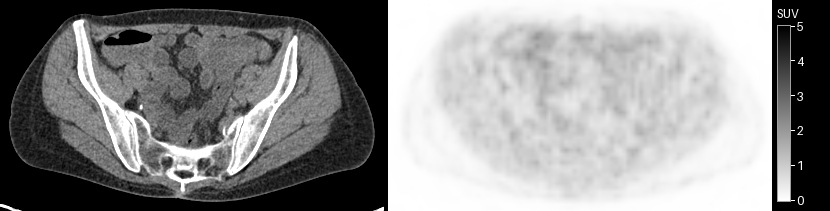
PET/CT with FDG, axial view; left: CT; right: PET, darker meaning more uptake.
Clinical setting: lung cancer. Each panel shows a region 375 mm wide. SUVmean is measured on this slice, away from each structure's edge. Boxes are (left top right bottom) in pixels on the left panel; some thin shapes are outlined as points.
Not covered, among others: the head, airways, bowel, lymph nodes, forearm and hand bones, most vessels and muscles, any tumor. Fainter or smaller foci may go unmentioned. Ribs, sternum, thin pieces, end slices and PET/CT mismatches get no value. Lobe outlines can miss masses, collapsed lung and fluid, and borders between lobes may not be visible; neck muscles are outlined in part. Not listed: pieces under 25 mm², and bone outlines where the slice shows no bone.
The slice passes through the pelvis.
On this slice:
- Left iliac artery: (235 77 240 85)
- Right iliac artery: (143 72 146 82)
- Left iliac vein: (234 88 245 104)
- Right iliac vein: (138 81 145 90)
- Right deep back muscles: (151 175 177 188)
- Left gluteus maximus: outline 314,125 327,126 327,133 313,147 251,179 234,182 264,152; SUVmean about 0.6
- Right gluteus maximus: outline 58,123 73,126 96,141 142,181 117,176 101,167 61,137; SUVmean about 0.6
- Left gluteus medius: outline 314,48 322,52 333,75 336,104 327,114 304,122 270,144 264,144 275,121 311,88; SUVmean about 0.9
- Right gluteus medius: outline 54,49 59,51 66,84 100,118 108,132 108,142 90,134 73,120 54,113 44,102 44,68; SUVmean about 0.8
- Left gluteus minimus: outline 304,43 313,48 307,88 281,110 281,103 297,80 297,52; SUVmean about 0.7
- Right gluteus minimus: outline 69,35 73,35 74,40 77,76 93,98 94,105 70,85 64,71 64,46; SUVmean about 0.8
- Left iliopsoas: outline 286,37 290,40 276,84 262,100 255,102 241,85 241,72 247,66 262,68 268,65; SUVmean about 1.0
- Right iliopsoas: (92 55 142 102); SUVmean about 0.9
- Left ilium: outline 294,37 296,79 293,87 274,111 251,159 231,173 235,146 243,125 241,118 274,90 284,55; SUVmean about 1.0
- Right ilium: outline 77,20 83,21 97,84 128,114 126,119 134,135 134,157 139,165 136,171 127,168 118,156 103,111 78,74 74,30 74,21; SUVmean about 1.0
- Sacrum: outline 131,112 146,121 155,140 191,151 220,143 224,139 223,131 226,132 239,118 242,122 234,141 230,171 224,171 220,179 206,177 187,182 183,190 179,181 163,171 162,174 149,173 138,162 134,126 127,117; SUVmean about 0.9